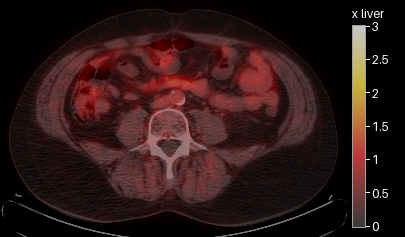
PET/CT with FDG, axial view; fused image.
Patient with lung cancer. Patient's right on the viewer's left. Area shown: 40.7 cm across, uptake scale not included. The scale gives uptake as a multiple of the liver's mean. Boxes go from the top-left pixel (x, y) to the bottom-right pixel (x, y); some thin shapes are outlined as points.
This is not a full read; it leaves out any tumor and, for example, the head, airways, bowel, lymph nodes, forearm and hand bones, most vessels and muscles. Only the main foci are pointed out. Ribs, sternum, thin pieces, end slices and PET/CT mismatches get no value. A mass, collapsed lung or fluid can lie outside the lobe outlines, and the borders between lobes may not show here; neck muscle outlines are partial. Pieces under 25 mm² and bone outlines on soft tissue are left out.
Abdomen.
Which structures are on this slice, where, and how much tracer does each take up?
[{"structure": "aorta", "location": "(172, 91) to (183, 102)"}, {"structure": "IVC", "location": "(152, 98) to (168, 107)"}, {"structure": "left paraspinal muscles", "location": "(177, 155) to (227, 200)", "uptake": "about 0.4 x liver"}, {"structure": "right paraspinal muscles", "location": "(112, 157) to (165, 198)", "uptake": "about 0.4 x liver"}, {"structure": "left psoas muscle", "location": "(194, 111) to (224, 143)", "uptake": "about 0.3 x liver"}, {"structure": "right psoas muscle", "location": "(119, 109) to (144, 144)", "uptake": "about 0.4 x liver"}, {"structure": "vertebra", "location": "outline (164, 109) (179, 111) (186, 120) (191, 139) (205, 148) (191, 148) (187, 154) (176, 157) (171, 163) (171, 177) (167, 177) (167, 163) (159, 155) (148, 150) (142, 153) (133, 149) (147, 140) (153, 114)", "uptake": "about 0.4 x liver"}]